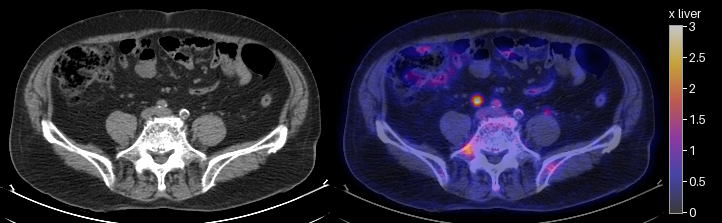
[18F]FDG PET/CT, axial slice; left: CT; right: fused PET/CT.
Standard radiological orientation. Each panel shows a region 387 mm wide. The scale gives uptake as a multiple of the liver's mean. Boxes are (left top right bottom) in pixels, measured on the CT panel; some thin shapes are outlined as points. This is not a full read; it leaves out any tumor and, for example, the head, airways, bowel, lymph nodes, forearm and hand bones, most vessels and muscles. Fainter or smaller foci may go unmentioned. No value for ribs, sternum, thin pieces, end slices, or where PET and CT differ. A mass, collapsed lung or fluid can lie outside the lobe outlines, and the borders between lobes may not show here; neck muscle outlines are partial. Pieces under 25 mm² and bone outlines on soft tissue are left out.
Lower abdomen, at the iliac crests.
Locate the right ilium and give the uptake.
Outline 44,120 49,121 74,146 106,159 110,163 114,178 112,184 108,186 99,170 86,158 49,141 43,131; mean uptake 0.5 times the liver's.
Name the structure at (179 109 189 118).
Left common iliac artery.
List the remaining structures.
Left deep back muscles: (168 172 198 199); mean uptake 0.4 times the liver's
Vertebra: outline 156,121 166,121 179,127 187,143 203,155 192,159 178,157 181,166 164,174 163,189 158,188 158,177 152,170 140,168 145,158 143,155 135,154 130,158 118,156 136,142 147,124; mean uptake 0.7 times the liver's
Right deep back muscles: (117 168 155 198); mean uptake 0.5 times the liver's
Left gluteus medius: (217 150 268 180); mean uptake 0.3 times the liver's
Left ilium: outline 280,126 286,128 285,141 281,147 275,151 262,148 237,156 219,170 212,185 203,191 202,179 211,160 253,146; mean uptake 0.6 times the liver's
Right common iliac vein: (141 108 156 119)
Right common iliac artery: (156 100 166 108)
Right psoas: (107 112 136 142); mean uptake 0.5 times the liver's
Left psoas: (192 115 223 145); mean uptake 0.4 times the liver's
Left common iliac vein: (156 109 171 116)
Right gluteus medius: outline 53,146 61,147 87,160 96,168 98,176 94,177 66,163 52,151; mean uptake 0.3 times the liver's
Further areas of uptake in the abdomen or pelvis: (138 96 147 104); peak over 3 x liver, where the scale ends.